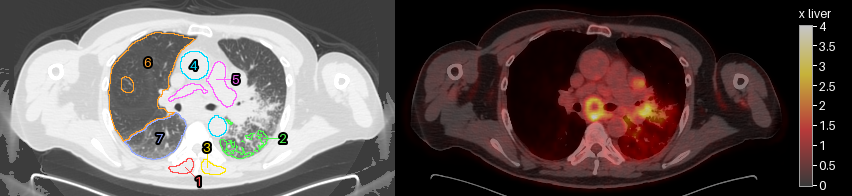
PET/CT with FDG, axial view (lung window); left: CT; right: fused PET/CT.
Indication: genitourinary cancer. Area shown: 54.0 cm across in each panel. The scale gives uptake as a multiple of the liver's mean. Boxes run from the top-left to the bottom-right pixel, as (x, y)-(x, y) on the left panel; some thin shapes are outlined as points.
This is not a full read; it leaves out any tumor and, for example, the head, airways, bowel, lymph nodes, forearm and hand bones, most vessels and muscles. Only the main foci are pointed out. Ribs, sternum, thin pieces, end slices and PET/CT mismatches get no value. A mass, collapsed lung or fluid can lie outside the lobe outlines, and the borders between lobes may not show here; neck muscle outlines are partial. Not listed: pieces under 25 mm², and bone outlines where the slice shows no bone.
Thoracic level.
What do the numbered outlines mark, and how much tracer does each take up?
1: right deep back muscles, mean uptake 0.5 times the liver's
2: left lower lobe
3: left deep back muscles, mean uptake 0.5 times the liver's
4: aorta, mean uptake 0.9 times the liver's
5: pulmonary artery, mean uptake 0.9 times the liver's
6: right upper lobe, mean uptake 0.2 times the liver's
7: right lower lobe, mean uptake 0.4 times the liver's
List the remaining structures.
Right middle lobe: (122, 77)-(132, 91)
Left upper lobe: (218, 40)-(285, 136); mean uptake 0.2 times the liver's
Left humerus: (334, 74)-(349, 88); mean uptake 0.2 times the liver's
Right humerus: (48, 64)-(63, 79); mean uptake 0.3 times the liver's
Left scapula: (264, 151)-(290, 167)
Right scapula: (92, 139)-(119, 165)
Sternum: (188, 24)-(211, 36)
Vertebrae (parts of two levels): outline (194, 123) (202, 125) (208, 136) (205, 146) (220, 159) (219, 164) (214, 163) (207, 156) (199, 155) (203, 150) (199, 142) (195, 142) (190, 147) (194, 156) (189, 155) (176, 164) (172, 163) (187, 148) (186, 132) and (194, 159)-(199, 174)
Right ribs: (131, 31)-(144, 40) and (107, 55)-(114, 65) and (102, 77)-(108, 89) and (103, 109)-(114, 140) and (168, 139)-(185, 161)
Left ribs: (260, 41)-(271, 48) and (281, 57)-(289, 65) and (286, 75)-(291, 85) and (280, 106)-(289, 133) and (208, 139)-(225, 161)
Focal uptake in the chest, near the midline, at (184, 96)-(213, 122): peak over 4 x liver, where the scale ends. Increased uptake in the chest, left of the midline, next to the left upper lobe covers (224, 94)-(274, 147) (peak uptake 3.3 times the liver's mean). There is a focus of increased uptake in the chest, left of the midline, next to the left upper lobe and the pulmonary artery (peak uptake 2.2 times the liver's mean), at (233, 78)-(246, 90).